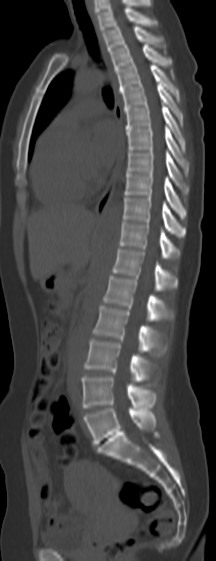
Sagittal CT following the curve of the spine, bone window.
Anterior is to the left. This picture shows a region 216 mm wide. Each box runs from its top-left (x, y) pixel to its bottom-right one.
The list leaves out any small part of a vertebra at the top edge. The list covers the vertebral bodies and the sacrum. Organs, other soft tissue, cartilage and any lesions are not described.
Vertebral levels from the top down:
C7: (95, 0) to (108, 8) (cut by the top edge)
T1: (99, 12) to (113, 27)
T2: (105, 30) to (122, 46)
T3: (111, 48) to (130, 65)
T4: (117, 68) to (137, 86)
T5: (123, 87) to (145, 105)
T6: (126, 108) to (150, 126)
T7: (128, 129) to (150, 149)
T8: (128, 153) to (152, 171)
T9: (126, 177) to (150, 194)
T10: (125, 198) to (150, 221)
T11: (120, 225) to (148, 246)
T12: (114, 249) to (142, 275)
L1: (106, 278) to (136, 305)
L2: (96, 307) to (127, 336)
L3: (86, 342) to (119, 368)
L4: (83, 378) to (112, 405)
L5: (86, 409) to (117, 440)
Sacrum and coccyx: (98, 429) to (186, 548)